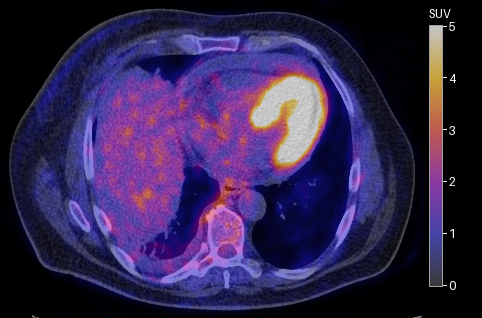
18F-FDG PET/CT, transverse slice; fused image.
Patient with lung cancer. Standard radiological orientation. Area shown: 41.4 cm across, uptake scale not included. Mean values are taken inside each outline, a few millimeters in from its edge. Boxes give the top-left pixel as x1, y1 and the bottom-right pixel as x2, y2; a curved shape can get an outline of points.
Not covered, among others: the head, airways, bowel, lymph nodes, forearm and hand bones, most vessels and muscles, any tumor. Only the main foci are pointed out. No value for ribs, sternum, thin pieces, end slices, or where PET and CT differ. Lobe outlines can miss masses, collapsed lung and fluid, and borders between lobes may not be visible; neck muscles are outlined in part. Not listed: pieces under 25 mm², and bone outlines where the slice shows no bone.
Level of the lung bases and upper abdomen.
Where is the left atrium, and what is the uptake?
At x1=208 y1=136 x2=264 y2=182; SUVmean about 1.7.
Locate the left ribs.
Outline 323,59 347,92 353,115 349,114 336,84 332,82 331,76 322,65 and x1=349 y1=159 x2=359 y2=191 and x1=336 y1=206 x2=353 y2=248 and x1=274 y1=269 x2=315 y2=279.
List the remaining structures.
Right scapula: x1=69 y1=201 x2=89 y2=231
Right ventricle: x1=206 y1=72 x2=279 y2=114; SUVmean about 1.6
Sternum: x1=197 y1=37 x2=237 y2=52
Left ventricle: x1=232 y1=83 x2=307 y2=157; SUVmean about 4.5
Myocardium: outline 297,73 307,75 315,89 315,108 311,116 315,146 304,163 289,166 272,162 269,156 290,152 302,142 308,103 305,87 299,82 285,83 271,93 258,114 239,117 239,113 272,81; over SUV 5, where the scale ends
Vertebrae (parts of two levels): x1=193 y1=206 x2=260 y2=277 and x1=223 y1=271 x2=229 y2=286; SUVmean about 1.9
Aorta: x1=239 y1=190 x2=267 y2=222; SUVmean about 1.2
Left lower lobe: x1=252 y1=155 x2=350 y2=268; SUVmean about 0.5
Right ribs: x1=85 y1=119 x2=93 y2=180 and x1=94 y1=207 x2=110 y2=235 and outline 203,244 207,251 199,257 200,259 190,274 173,282 160,281 196,257 and x1=111 y1=247 x2=141 y2=277
Liver: x1=95 y1=73 x2=182 y2=228; SUVmean about 1.9
Left upper lobe: x1=311 y1=61 x2=351 y2=158; SUVmean about 0.6
Right atrium: x1=175 y1=95 x2=216 y2=152; SUVmean about 1.9
Left deep back muscles: x1=232 y1=269 x2=271 y2=288; SUVmean about 0.8
Right deep back muscles: x1=183 y1=269 x2=221 y2=289; SUVmean about 1.0
Right lower lobe: outline 194,167 216,181 218,197 202,207 195,232 182,251 164,257 164,252 170,253 175,245 169,235 179,234 172,225 174,222 176,229 180,225 177,213 183,200 185,169 and x1=156 y1=235 x2=163 y2=253 and x1=165 y1=240 x2=170 y2=250; SUVmean about 0.8
Right middle lobe: x1=140 y1=56 x2=198 y2=82
Focal uptake in the chest, near the midline, next to the right lower lobe and the spine, at x1=213 y1=191 x2=224 y2=206: peak SUV 3.2 in this picture. A focus of increased uptake lies in the chest, right of the midline, next to the right lower lobe and the spine, at x1=201 y1=212 x2=207 y2=223; peak SUV 2.8 in this picture. At the edge of a vertebra, degenerative change or muscle can take up FDG; infection, inflammation or a tumor can look the same.